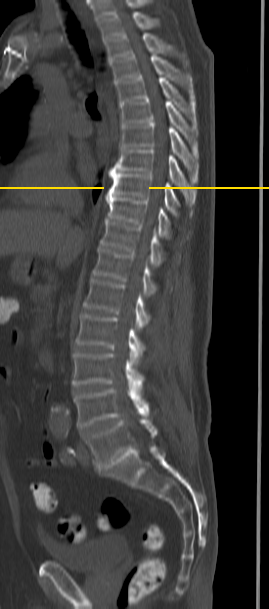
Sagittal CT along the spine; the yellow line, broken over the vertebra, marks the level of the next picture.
Level: T9.
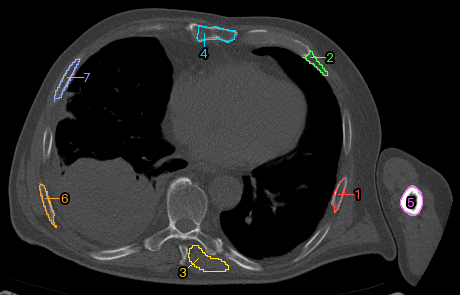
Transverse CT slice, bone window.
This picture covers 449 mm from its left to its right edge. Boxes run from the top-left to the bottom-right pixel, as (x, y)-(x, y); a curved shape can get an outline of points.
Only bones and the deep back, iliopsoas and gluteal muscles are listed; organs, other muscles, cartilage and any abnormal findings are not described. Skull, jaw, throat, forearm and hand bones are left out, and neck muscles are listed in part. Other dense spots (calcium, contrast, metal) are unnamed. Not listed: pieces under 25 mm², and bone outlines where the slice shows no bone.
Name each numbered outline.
1: left 7th rib
2: left 5th rib
3: left deep back muscles
4: sternum
5: left humerus
6: right 8th rib
7: right 6th rib
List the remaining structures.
Part of T8: (179, 244)-(187, 261)
T9 vertebra: (148, 178)-(216, 254)
Left 6th rib: (343, 113)-(350, 154)
Left 8th rib: outline (323, 227) (328, 227) (328, 229) (319, 243) (304, 257) (293, 261) (302, 254) (303, 247)
Left 9th rib: outline (217, 238) (223, 243) (223, 253) (227, 252) (230, 247) (243, 258) (258, 265) (259, 269) (240, 266) (236, 261) (219, 252) (214, 240)
Right 7th rib: (43, 130)-(51, 160)
Right 9th rib: (92, 244)-(139, 260) and (144, 238)-(149, 247)
Right deep back muscles: (137, 242)-(178, 266)